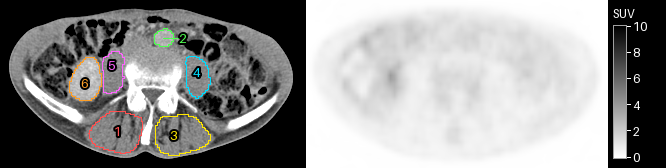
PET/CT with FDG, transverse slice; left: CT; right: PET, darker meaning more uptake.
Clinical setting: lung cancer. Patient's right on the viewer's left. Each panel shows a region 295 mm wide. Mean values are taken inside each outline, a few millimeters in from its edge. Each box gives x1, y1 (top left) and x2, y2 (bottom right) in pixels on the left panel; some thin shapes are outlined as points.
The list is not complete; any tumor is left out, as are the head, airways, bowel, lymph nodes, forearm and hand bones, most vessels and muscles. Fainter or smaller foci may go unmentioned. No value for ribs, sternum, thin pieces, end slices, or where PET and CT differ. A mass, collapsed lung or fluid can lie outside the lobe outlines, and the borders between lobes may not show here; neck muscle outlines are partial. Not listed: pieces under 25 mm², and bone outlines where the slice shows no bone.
Level of the iliac crests.
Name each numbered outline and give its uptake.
1: right deep back muscles, SUVmean 0.6
2: aorta, SUVmean 1.6
3: left deep back muscles, SUVmean 0.6
4: left psoas, SUVmean 0.7
5: right psoas, SUVmean 0.7
6: right kidney, SUVmean 2.4
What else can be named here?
Left ilium: outline 277,93 276,100 261,115 235,129 226,129 229,122 255,110
Right ilium: outline 23,76 54,101 78,111 82,120 75,123 46,106 25,86; SUVmean 1.4
Vertebrae (parts of two levels): x1=126 y1=64 x2=196 y2=112 and x1=111 y1=96 x2=122 y2=103 and x1=135 y1=101 x2=145 y2=110 and x1=159 y1=101 x2=168 y2=112 and x1=142 y1=107 x2=151 y2=143; SUVmean 1.5